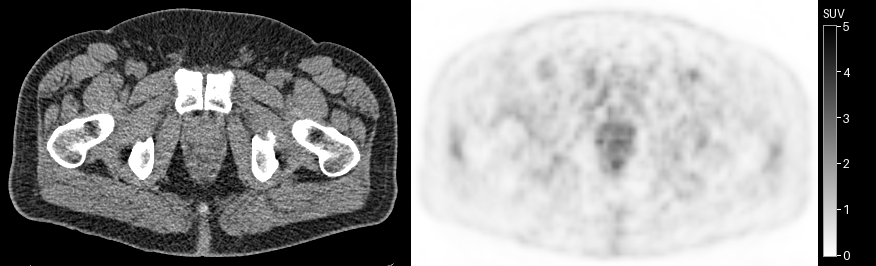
FDG PET/CT, transverse slice; left: CT; right: PET, darker meaning more uptake.
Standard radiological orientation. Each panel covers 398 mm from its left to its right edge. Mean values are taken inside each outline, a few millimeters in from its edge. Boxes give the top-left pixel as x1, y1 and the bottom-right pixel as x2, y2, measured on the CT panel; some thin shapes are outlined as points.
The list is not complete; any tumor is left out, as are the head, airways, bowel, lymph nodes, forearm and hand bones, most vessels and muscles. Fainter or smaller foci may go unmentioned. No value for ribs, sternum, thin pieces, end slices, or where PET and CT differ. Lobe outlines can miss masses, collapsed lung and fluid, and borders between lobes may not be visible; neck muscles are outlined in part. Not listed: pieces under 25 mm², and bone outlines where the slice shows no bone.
The slice passes through the pelvis.
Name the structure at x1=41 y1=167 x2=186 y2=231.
Right gluteus maximus, SUVmean 0.5.
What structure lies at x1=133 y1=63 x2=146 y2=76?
Right femoral vein.
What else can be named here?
Left iliopsoas: x1=293 y1=80 x2=326 y2=117; SUVmean 0.7
Right iliopsoas: x1=86 y1=72 x2=123 y2=105; SUVmean 0.8
Right pubic bone: x1=175 y1=69 x2=202 y2=114; SUVmean 1.4
Left ischium: x1=252 y1=135 x2=277 y2=183; SUVmean 1.0
Left femoral vein: x1=267 y1=70 x2=280 y2=83
Coccyx or lowest sacrum: x1=201 y1=206 x2=206 y2=211
Left pubic bone: x1=206 y1=72 x2=232 y2=112; SUVmean 1.3
Left femur: x1=293 y1=119 x2=359 y2=175; SUVmean 0.5
Right femoral artery: x1=126 y1=61 x2=135 y2=72
Right ischium: x1=129 y1=138 x2=152 y2=179; SUVmean 1.1
Right femur: x1=47 y1=113 x2=113 y2=167; SUVmean 0.5
Left gluteus maximus: x1=221 y1=174 x2=366 y2=234; SUVmean 0.5
Left femoral artery: x1=284 y1=73 x2=289 y2=77